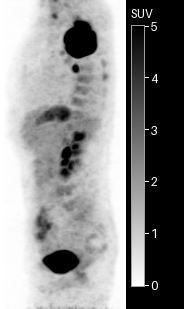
FDG PET of the trunk, maximum intensity projection, seen from the left side, from the shoulders to the upper thighs; darker means more uptake.
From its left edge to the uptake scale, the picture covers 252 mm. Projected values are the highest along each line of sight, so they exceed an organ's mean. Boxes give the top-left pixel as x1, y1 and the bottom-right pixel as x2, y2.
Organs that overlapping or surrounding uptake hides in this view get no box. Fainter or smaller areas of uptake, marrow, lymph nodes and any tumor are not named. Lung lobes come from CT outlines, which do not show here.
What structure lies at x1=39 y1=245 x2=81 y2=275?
Urinary bladder, peak above SUV 5, the top of the scale.
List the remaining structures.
Kidney region: x1=48 y1=122 x2=92 y2=189; peak above SUV 5, the top of the scale
An area of increased uptake lies at the level of the chest, covering x1=62 y1=14 x2=97 y2=63; peak above SUV 5, the top of the scale. A focus of increased uptake lies at the level of the chest, at x1=70 y1=62 x2=78 y2=74; peak above SUV 5, the top of the scale. Focal uptake at the level of the lower neck or upper chest, at x1=51 y1=12 x2=58 y2=20: peak SUV 3.9 in this picture.